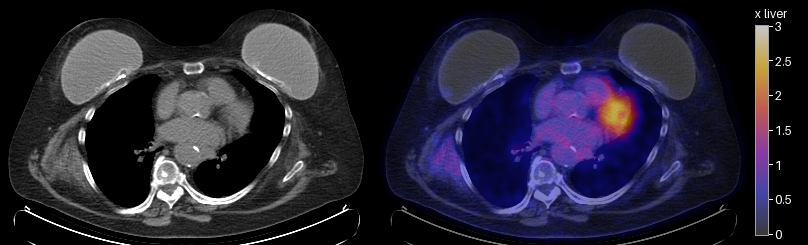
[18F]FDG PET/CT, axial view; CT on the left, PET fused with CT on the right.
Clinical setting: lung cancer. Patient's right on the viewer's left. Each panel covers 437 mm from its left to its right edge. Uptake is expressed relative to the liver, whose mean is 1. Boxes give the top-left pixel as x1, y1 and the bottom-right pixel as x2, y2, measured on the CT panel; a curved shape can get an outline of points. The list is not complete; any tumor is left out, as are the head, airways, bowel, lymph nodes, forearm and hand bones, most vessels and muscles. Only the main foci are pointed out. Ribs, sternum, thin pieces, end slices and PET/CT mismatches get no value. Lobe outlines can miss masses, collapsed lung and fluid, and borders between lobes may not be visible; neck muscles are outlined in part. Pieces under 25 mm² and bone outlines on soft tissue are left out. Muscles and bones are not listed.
Chest.
Lower lobe of the left lung, x1=194 y1=149 x2=266 y2=197, about 0.4 x liver. Lower lobe of the right lung x1=85 y1=126 x2=154 y2=206: about 0.4 x liver. Middle lobe of the right lung, x1=89 y1=75 x2=160 y2=139, about 0.3 x liver. The upper lobe of the left lung is at x1=227 y1=71 x2=284 y2=161, about 0.4 x liver. Heart muscle, x1=221 y1=101 x2=249 y2=130, up to 2.6 x liver. Left atrium x1=163 y1=118 x2=216 y2=147: about 0.8 x liver. Right atrium, x1=156 y1=86 x2=176 y2=116, about 0.8 x liver. The right ventricle is at x1=198 y1=78 x2=233 y2=105, about 0.9 x liver. The aorta is at x1=177 y1=91 x2=203 y2=115 and x1=175 y1=144 x2=202 y2=166, about 0.8 x liver.